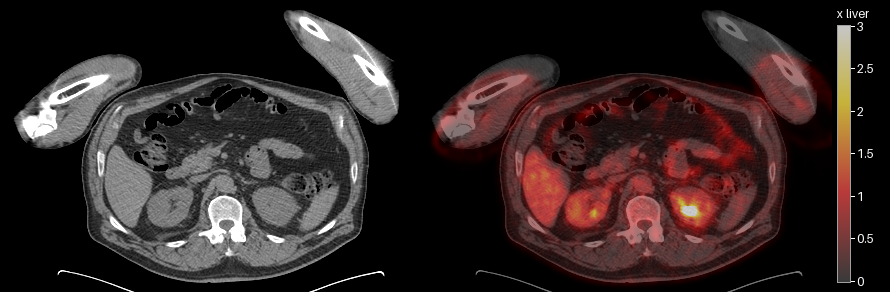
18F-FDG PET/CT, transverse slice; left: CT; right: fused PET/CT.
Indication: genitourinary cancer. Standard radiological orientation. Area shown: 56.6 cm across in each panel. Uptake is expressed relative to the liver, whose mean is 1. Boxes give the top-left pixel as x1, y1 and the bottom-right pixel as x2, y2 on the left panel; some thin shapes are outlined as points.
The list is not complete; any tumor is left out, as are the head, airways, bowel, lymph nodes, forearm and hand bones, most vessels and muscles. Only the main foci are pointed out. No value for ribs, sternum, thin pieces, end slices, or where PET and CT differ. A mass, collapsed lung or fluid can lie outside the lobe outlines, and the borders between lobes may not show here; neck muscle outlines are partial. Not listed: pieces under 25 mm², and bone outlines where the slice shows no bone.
The slice passes through the abdomen.
Left adrenal gland: x1=241 y1=179 x2=256 y2=183. Left kidney x1=251 y1=188 x2=296 y2=225: mean uptake 1.8 times the liver's. Right kidney x1=147 y1=186 x2=192 y2=226: mean uptake 1.1 times the liver's. Liver x1=104 y1=146 x2=151 y2=227: mean uptake on this slice 1.0 times the whole liver's mean. The pancreas is at x1=183 y1=145 x2=212 y2=172, mean uptake 0.5 times the liver's. Spleen: x1=299 y1=186 x2=337 y2=230. Aorta x1=215 y1=175 x2=233 y2=192: mean uptake 0.8 times the liver's. The inferior vena cava is at x1=192 y1=174 x2=205 y2=181. The left deep back muscles are at x1=236 y1=234 x2=290 y2=263, mean uptake 0.3 times the liver's. The right deep back muscles are at x1=161 y1=239 x2=223 y2=268, mean uptake 0.3 times the liver's. The left psoas is at x1=244 y1=207 x2=248 y2=216. Right psoas: x1=201 y1=215 x2=205 y2=224. Right humerus x1=34 y1=125 x2=52 y2=136: mean uptake 0.1 times the liver's. The vertebrae (parts of two levels) are at x1=200 y1=195 x2=245 y2=244 and x1=231 y1=233 x2=237 y2=240 and x1=219 y1=235 x2=223 y2=242 and x1=226 y1=248 x2=230 y2=255, mean uptake 0.7 times the liver's. Right ribs at x1=98 y1=154 x2=103 y2=176 and x1=111 y1=217 x2=127 y2=233 and x1=168 y1=241 x2=185 y2=246. The left ribs are at x1=352 y1=164 x2=356 y2=182 and x1=318 y1=221 x2=334 y2=234 and x1=266 y1=235 x2=283 y2=242.
Increased uptake in or close to the left kidney lies at x1=262 y1=201 x2=280 y2=216; peak over 3 x liver, where the scale ends.